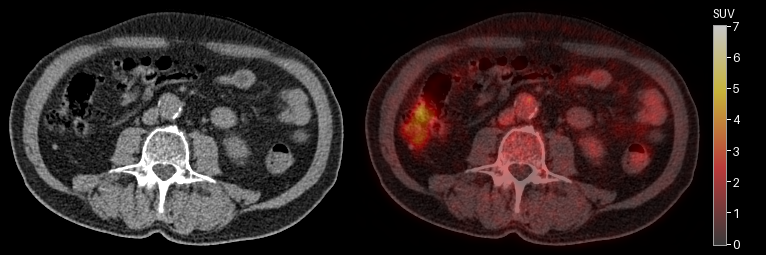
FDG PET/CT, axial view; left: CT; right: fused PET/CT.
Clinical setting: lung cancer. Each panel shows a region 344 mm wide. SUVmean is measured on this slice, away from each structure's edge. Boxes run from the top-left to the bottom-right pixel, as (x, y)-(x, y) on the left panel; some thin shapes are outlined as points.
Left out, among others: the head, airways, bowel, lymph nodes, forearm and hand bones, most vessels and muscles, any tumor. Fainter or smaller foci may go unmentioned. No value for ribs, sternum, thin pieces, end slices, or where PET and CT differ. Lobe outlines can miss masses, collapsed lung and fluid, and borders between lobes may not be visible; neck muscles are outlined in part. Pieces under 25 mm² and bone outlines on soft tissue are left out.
Abdomen.
[{"structure": "left kidney", "location": "(224, 136)-(247, 159)", "uptake": "SUVmean 1.7"}, {"structure": "aorta", "location": "(159, 93)-(181, 120)", "uptake": "SUVmean 2.0"}, {"structure": "inferior vena cava", "location": "(142, 109)-(158, 123)"}, {"structure": "left deep back muscles", "location": "(168, 186)-(230, 231)", "uptake": "SUVmean 0.8"}, {"structure": "right deep back muscles", "location": "(91, 178)-(157, 225)", "uptake": "SUVmean 0.8"}, {"structure": "left psoas", "location": "(193, 133)-(218, 174)", "uptake": "SUVmean 0.8"}, {"structure": "right psoas", "location": "(113, 127)-(141, 163)", "uptake": "SUVmean 0.7"}, {"structure": "vertebrae (parts of two levels)", "location": "outline (168, 128) (176, 129) (183, 135) (190, 169) (210, 178) (212, 182) (207, 179) (181, 183) (174, 180) (167, 186) (164, 193) (163, 211) (159, 211) (161, 193) (157, 180) (148, 179) (143, 185) (139, 185) (138, 178) (132, 172) (111, 170) (137, 164) (142, 159) (145, 141) (151, 132) and (148, 181)-(153, 186)", "uptake": "SUVmean 1.7"}]
Further areas of uptake in the abdomen or pelvis: (62, 109)-(68, 120); peak SUV 4.4 in this picture.